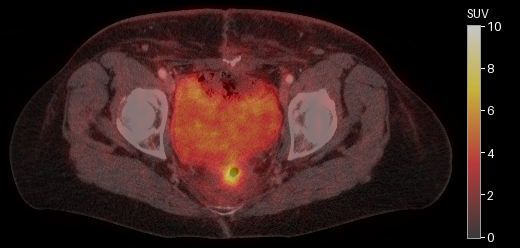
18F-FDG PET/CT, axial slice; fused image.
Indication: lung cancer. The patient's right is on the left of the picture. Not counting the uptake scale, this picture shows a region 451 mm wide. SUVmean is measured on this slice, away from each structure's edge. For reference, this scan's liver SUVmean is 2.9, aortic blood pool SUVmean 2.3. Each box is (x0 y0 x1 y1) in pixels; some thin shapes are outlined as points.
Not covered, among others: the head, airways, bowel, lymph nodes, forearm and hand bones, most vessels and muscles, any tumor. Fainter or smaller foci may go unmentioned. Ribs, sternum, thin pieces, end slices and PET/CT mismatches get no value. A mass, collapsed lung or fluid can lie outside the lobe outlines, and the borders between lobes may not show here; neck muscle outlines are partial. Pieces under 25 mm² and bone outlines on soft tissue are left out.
The slice passes through the pelvis.
Outlined structures:
- Urinary bladder: (172 84 281 164); peak SUV 5.6 in this picture
- Left external iliac or femoral artery: (286 74 292 83)
- Right external iliac or femoral artery: (158 68 166 78)
- Left external iliac or femoral vein: (279 82 289 103)
- Right external iliac or femoral vein: (164 76 174 92)
- Left gluteus maximus: outline 378,147 379,156 363,180 278,212 250,212 250,205 256,199 301,171; SUVmean about 0.8
- Right gluteus maximus: (73 147 200 215); SUVmean about 0.8
- Left gluteus medius: (343 90 383 155); SUVmean about 0.8
- Right gluteus medius: (66 91 103 149); SUVmean about 1.0
- Left gluteus minimus: (332 84 360 146); SUVmean about 0.7
- Right gluteus minimus: outline 99,94 103,96 105,115 121,137 121,143 110,140 95,126 93,108; SUVmean about 0.9
- Left iliopsoas: (293 57 345 90); SUVmean about 1.1
- Right iliopsoas: (115 57 160 87); SUVmean about 1.0
- Left ilium and acetabulum: (287 88 335 160); SUVmean about 0.9
- Right hip bone around the acetabulum: (122 88 168 158); SUVmean about 1.0
- Coccyx or lowest sacrum: (215 207 235 213)
- Left femur: (305 108 329 131)
- Right femur: (118 100 154 132); SUVmean about 0.6
Increased uptake in or close to the urinary bladder lies at (174 96 274 185), (178 79 218 119) and (270 122 276 129); brightest of these: peak SUV 8.5 in this picture.